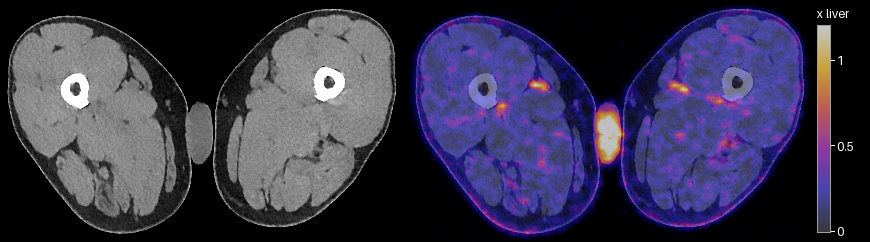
PET/CT with FDG, transverse slice; left: CT; right: fused PET/CT.
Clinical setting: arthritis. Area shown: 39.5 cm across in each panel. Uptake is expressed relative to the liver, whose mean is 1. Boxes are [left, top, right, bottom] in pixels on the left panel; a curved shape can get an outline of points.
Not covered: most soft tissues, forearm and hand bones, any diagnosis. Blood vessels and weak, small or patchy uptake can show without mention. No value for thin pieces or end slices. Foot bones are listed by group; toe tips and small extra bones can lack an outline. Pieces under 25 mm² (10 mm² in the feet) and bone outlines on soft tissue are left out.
The slice passes through the thighs.
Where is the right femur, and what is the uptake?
At [60, 71, 88, 107]; mean uptake 0.1 times the liver's.
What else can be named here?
Left femur: [314, 65, 345, 99]; mean uptake 0.1 times the liver's
A focus of increased uptake lies between the thighs, at [189, 112, 215, 160]; peak above 1.2 times the liver's mean, the top of the scale.